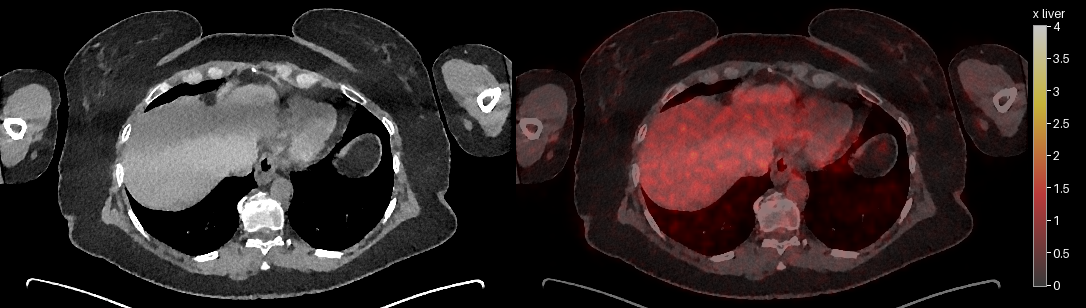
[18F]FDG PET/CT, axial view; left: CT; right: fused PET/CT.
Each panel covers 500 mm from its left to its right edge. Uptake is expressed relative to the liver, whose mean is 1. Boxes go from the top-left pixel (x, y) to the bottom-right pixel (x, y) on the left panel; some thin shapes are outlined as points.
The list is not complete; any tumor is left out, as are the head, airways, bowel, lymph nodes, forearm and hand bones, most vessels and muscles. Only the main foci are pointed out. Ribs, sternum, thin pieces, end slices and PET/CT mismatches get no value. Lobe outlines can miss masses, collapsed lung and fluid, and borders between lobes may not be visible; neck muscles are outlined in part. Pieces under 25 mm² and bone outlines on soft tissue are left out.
Lower chest and upper abdomen.
Liver, (124, 83) to (283, 211), here 1.0 times the whole liver's mean. Lower lobe of the left lung (288, 106) to (393, 249): about 0.3 x liver. Lower lobe of the right lung (129, 173) to (257, 254): about 0.4 x liver. Middle lobe of the right lung: outline (207, 80) (215, 80) (215, 83) (195, 93) (176, 94) (171, 99) (149, 106) (156, 97) (179, 84) (197, 84). Heart muscle at (291, 105) to (337, 161). The left ventricle is at (321, 113) to (327, 121). Right ventricle, (278, 98) to (316, 135), about 0.5 x liver. Aorta, (270, 177) to (292, 200), about 0.7 x liver. IVC (224, 147) to (257, 174): about 1.0 x liver. Left paraspinal muscles, (271, 248) to (322, 269), about 0.3 x liver. The right paraspinal muscles are at (209, 250) to (260, 274), about 0.2 x liver. Left humerus (477, 86) to (501, 111): about 0.2 x liver. Right humerus (3, 117) to (26, 139): about 0.4 x liver. Vertebra at (242, 209) to (283, 229) and (245, 238) to (283, 254). Right ribs at (146, 84) to (165, 103) and (121, 125) to (130, 141) and (117, 164) to (122, 186) and (129, 210) to (148, 238) and (195, 251) to (218, 260). Left ribs at (341, 85) to (365, 104) and (383, 118) to (393, 134) and (394, 156) to (397, 172) and (383, 198) to (396, 221) and (314, 250) to (342, 257).